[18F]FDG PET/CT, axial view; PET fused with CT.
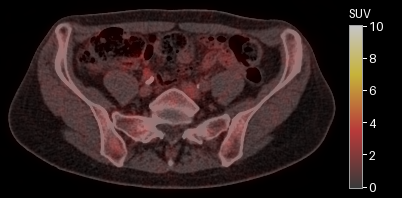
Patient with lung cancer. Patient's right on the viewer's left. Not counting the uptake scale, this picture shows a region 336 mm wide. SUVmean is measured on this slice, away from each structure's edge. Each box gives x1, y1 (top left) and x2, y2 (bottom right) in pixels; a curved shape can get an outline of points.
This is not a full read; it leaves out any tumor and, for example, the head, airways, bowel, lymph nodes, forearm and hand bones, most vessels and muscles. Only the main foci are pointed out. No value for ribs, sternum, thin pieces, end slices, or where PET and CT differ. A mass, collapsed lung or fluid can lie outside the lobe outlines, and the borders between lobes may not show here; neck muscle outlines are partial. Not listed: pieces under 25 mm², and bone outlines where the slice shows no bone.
Pelvis.
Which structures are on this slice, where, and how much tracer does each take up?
Structures:
Left iliac artery: x1=197 y1=80 x2=209 y2=90
Right iliac artery: x1=142 y1=72 x2=153 y2=84
Left iliac vein: x1=180 y1=82 x2=202 y2=99
Right iliac vein: x1=139 y1=85 x2=152 y2=96
Left deep back muscles: x1=177 y1=146 x2=213 y2=171; SUVmean about 0.6
Right deep back muscles: x1=130 y1=143 x2=166 y2=171; SUVmean about 0.5
Left gluteus maximus: x1=251 y1=138 x2=269 y2=151
Right gluteus maximus: outline 62,128 75,132 89,142 98,152 99,158 91,158 89,154 71,144 60,131; SUVmean about 0.5
Left gluteus medius: outline 304,65 309,74 295,107 261,141 248,145 248,131 257,112 283,91; SUVmean about 0.7
Right gluteus medius: x1=39 y1=68 x2=99 y2=141; SUVmean about 0.7
Right gluteus minimus: x1=51 y1=43 x2=55 y2=54
Left psoas: x1=210 y1=71 x2=241 y2=101; SUVmean about 0.7
Left iliacus: outline 282,58 283,73 275,85 249,107 234,110 234,105 252,97 270,81 279,70
Right psoas: x1=105 y1=71 x2=138 y2=99; SUVmean about 0.7
Right iliacus: outline 73,75 83,85 101,92 109,100 109,107 105,107 86,96 77,87
Left ilium: outline 285,28 293,29 299,35 299,71 253,112 242,137 241,156 229,165 222,165 220,146 233,118 269,94 284,73 287,58 280,34; SUVmean about 1.3
Right ilium: outline 60,23 72,26 65,51 69,76 91,102 104,108 126,146 126,156 119,167 100,153 100,129 90,106 60,79 54,67 59,47 56,28; SUVmean about 1.3
Sacrum: x1=111 y1=112 x2=192 y2=142 and x1=182 y1=114 x2=230 y2=144; SUVmean about 1.3
Vertebra: x1=150 y1=89 x2=198 y2=116; SUVmean about 1.4